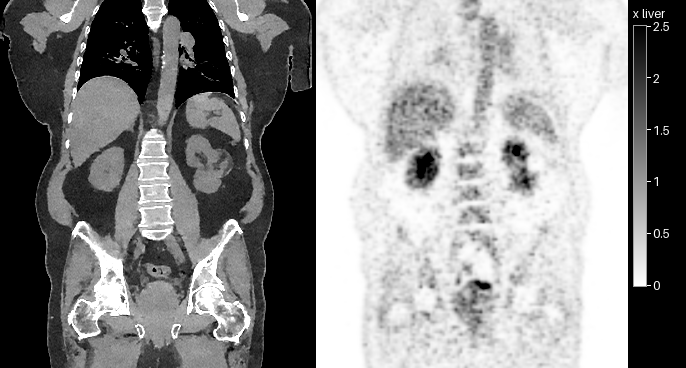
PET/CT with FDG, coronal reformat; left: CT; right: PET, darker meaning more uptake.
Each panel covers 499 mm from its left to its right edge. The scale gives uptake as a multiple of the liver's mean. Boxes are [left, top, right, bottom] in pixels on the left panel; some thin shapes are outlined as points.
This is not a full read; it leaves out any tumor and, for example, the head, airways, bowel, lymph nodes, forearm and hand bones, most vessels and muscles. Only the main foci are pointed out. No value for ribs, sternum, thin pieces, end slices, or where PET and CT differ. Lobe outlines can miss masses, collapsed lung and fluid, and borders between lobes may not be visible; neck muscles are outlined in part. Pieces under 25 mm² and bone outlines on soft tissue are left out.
The plane lies in the back part of the trunk.
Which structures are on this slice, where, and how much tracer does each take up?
Outlined structures:
Right adrenal: [127, 124, 132, 130]
Bladder: [149, 282, 173, 298]; peak above the display maximum of 2.5 x liver
Left kidney: [186, 134, 226, 192]; about 1.4 x liver
Right kidney: [88, 145, 122, 191]; about 2.1 x liver
Liver: [70, 75, 139, 165]; mean uptake on this slice 1.0 times the whole liver's mean
Lower lobe of the left lung: [175, 46, 234, 105]; about 0.3 x liver
Lower lobe of the right lung: [77, 28, 151, 102]; about 0.3 x liver
Upper lobe of the left lung: [168, 0, 224, 53]; about 0.3 x liver
Upper lobe of the right lung: [87, 0, 146, 40]; about 0.3 x liver
Spleen: [186, 91, 239, 139]; about 0.8 x liver
Aorta: [157, 15, 179, 123]; about 1.0 x liver
Left iliac vein: [165, 234, 184, 262]; about 1.0 x liver
Right iliac vein: [136, 240, 140, 251]
Pulmonary artery: [180, 34, 193, 48]; about 1.0 x liver
Left gluteus maximus: [232, 352, 241, 367]
Right gluteus maximus: [73, 359, 79, 367]
Left gluteus medius: [226, 233, 248, 297]; about 0.2 x liver
Right gluteus medius: [63, 239, 89, 304]; about 0.5 x liver
Left gluteus minimus: outline 224,250 224,273 234,294 234,298 231,299 216,273 216,259; about 0.2 x liver
Right gluteus minimus: outline 87,248 90,248 95,253 99,262 100,274 93,285 92,291 80,298 80,294 87,287 93,272 93,263; about 0.3 x liver
Left iliopsoas muscle: outline 171,161 173,161 185,186 192,195 199,241 201,242 211,237 220,230 221,232 221,237 215,246 198,262 194,262 190,257 172,212 173,198 169,189 172,179 168,172; about 0.2 x liver
Right iliopsoas muscle: outline 132,163 137,171 137,178 135,179 138,195 135,203 137,217 132,231 121,249 120,256 115,257 99,246 94,233 99,237 112,238 115,236 115,218 119,194; about 0.2 x liver
Left iliac bone and acetabulum: outline 229,219 235,219 242,232 235,232 224,243 217,257 215,274 221,280 223,289 219,291 216,289 202,289 192,299 199,312 196,312 194,308 187,313 194,268 199,260 205,257 220,241 224,234 225,223; about 0.5 x liver
Left ischiopubic ramus: [171, 323, 179, 338]
Right iliac bone and acetabulum: outline 79,220 87,224 90,236 95,242 112,257 120,260 128,313 116,312 119,300 115,293 111,291 97,292 93,288 101,276 101,268 99,259 90,245 78,234 73,237 72,230; about 0.6 x liver
Right ischiopubic ramus: [135, 324, 143, 337]
Sacrum: [141, 228, 170, 239]; about 0.8 x liver
Left femur: [196, 287, 249, 342]; about 0.3 x liver
Right femur: [67, 287, 120, 337]; about 0.3 x liver
Left scapula: [235, 0, 247, 19]
Right scapula: [61, 0, 78, 22]
Vertebrae (parts of 8 levels): [143, 0, 165, 9] and [144, 10, 165, 23] and [147, 24, 158, 28] and [145, 129, 160, 135] and [138, 140, 165, 157] and [138, 163, 168, 179] and [138, 184, 169, 202] and [138, 204, 173, 226]; about 0.9 x liver
Right ribs: [92, 6, 98, 15] and [85, 26, 89, 37] and [80, 43, 84, 52] and [77, 56, 81, 65] and [75, 71, 79, 80] and [72, 88, 76, 99] and [68, 113, 71, 123] and [65, 140, 68, 148]
Left ribs: [209, 0, 215, 10] and [218, 20, 223, 29] and [223, 36, 227, 45] and [226, 51, 231, 59] and [230, 66, 234, 75] and [233, 86, 236, 97] and [241, 113, 243, 120] and [244, 139, 248, 148]
On PET there is increased uptake at [158, 280, 173, 288], in or next to the bladder (peak above the display maximum of 2.5 x liver). On PET there is increased uptake at [190, 145, 193, 152], [195, 145, 205, 155] and [205, 176, 212, 187], in or next to the left kidney (highest among them: peak above the display maximum of 2.5 x liver). On PET there is increased uptake at [99, 151, 118, 179] and [118, 166, 120, 170], in or next to the right kidney (highest among them: peak above the display maximum of 2.5 x liver).